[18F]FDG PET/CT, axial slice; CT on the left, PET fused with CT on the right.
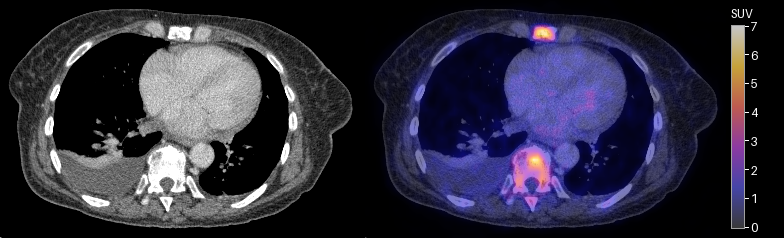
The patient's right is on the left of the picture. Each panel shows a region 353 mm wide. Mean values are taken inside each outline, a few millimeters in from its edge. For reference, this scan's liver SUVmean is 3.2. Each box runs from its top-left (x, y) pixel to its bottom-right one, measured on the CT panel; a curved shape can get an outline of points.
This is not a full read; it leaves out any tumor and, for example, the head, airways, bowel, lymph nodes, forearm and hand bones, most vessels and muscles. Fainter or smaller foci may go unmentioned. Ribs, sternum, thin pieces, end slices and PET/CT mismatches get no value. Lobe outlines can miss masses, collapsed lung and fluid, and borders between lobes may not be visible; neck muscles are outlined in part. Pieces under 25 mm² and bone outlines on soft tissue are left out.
Chest.
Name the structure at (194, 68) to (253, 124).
Left ventricle, SUVmean 1.4, below the liver.
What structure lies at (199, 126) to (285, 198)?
Left lower lobe, SUVmean 0.6, well below the liver.
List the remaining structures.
Vertebrae (parts of two levels): (147, 145) to (185, 192) and (160, 198) to (171, 209)
Right lower lobe: (52, 96) to (161, 154); SUVmean 0.6, well below the liver
Left atrium: (168, 102) to (210, 132); SUVmean 1.5, below the liver
Right ventricle: (162, 45) to (239, 90); SUVmean 1.1, well below the liver
Left upper lobe: (246, 48) to (287, 133); SUVmean 0.5, well below the liver
Myocardium: outline (237, 59) (247, 60) (255, 66) (261, 77) (261, 93) (252, 118) (238, 129) (220, 132) (211, 125) (230, 122) (246, 109) (253, 95) (253, 76) (245, 67) (234, 67) (215, 84) (197, 93) (195, 98) (191, 95) (191, 88) (216, 66); SUVmean 1.0, well below the liver
Sternum: (168, 27) to (189, 38)
Right middle lobe: (57, 34) to (167, 107); SUVmean 0.4, well below the liver
Right ribs: (66, 42) to (91, 64) and (51, 85) to (59, 99) and (45, 117) to (53, 133) and (51, 150) to (59, 172) and (135, 175) to (148, 194) and (82, 196) to (107, 206)
Aorta: (189, 142) to (213, 167); SUVmean 1.3, below the liver
Left deep back muscles: (171, 199) to (218, 218); SUVmean 0.7
Right deep back muscles: (119, 199) to (162, 216); SUVmean 0.7
Right atrium: (139, 54) to (188, 115); SUVmean 1.3, below the liver
Left ribs: (266, 54) to (282, 72) and (285, 85) to (293, 99) and (290, 113) to (296, 129) and (282, 143) to (289, 162) and (185, 176) to (204, 198) and (233, 183) to (265, 207)
Focal uptake in the spine, at (165, 156) to (175, 165): peak SUV 6.4 in this picture. A focus of increased uptake lies in the sternum, at (171, 29) to (185, 36); peak SUV 6.2 in this picture.